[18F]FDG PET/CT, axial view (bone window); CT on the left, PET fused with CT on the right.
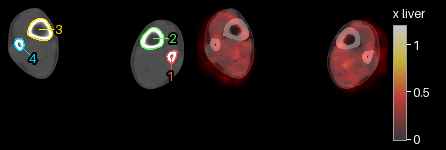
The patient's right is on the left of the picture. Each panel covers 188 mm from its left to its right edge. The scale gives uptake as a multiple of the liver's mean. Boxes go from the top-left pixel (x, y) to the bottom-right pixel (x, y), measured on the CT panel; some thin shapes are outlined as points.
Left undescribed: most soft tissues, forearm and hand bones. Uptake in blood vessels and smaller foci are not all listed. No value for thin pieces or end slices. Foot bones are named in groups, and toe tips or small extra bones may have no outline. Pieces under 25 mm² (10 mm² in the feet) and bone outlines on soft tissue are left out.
Lower legs.
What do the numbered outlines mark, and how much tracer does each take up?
1: left fibula
2: left tibia, about 0.2 x liver
3: right tibia, about 0.1 x liver
4: right fibula